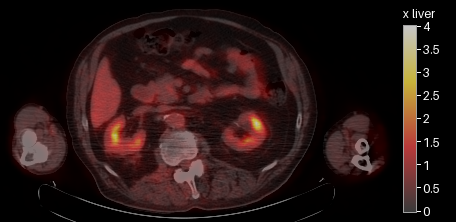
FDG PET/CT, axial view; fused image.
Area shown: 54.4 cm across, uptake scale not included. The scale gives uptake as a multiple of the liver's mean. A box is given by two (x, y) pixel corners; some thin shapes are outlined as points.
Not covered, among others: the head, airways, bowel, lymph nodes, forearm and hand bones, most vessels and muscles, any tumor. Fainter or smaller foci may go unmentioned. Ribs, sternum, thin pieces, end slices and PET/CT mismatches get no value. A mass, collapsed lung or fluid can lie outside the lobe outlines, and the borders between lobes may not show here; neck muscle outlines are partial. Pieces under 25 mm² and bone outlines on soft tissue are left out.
The slice passes through the abdomen.
Outlined structures:
Left kidney: (221, 111)-(265, 150); about 1.5 x liver
Right kidney: (104, 115)-(145, 154); about 1.5 x liver
Liver: (90, 57)-(121, 126); mean uptake on this slice 1.0 times the whole liver's mean
Pancreas: (152, 75)-(176, 102); about 0.7 x liver
Aorta: (165, 113)-(184, 127); about 0.8 x liver
IVC: (157, 105)-(168, 111)
Left paraspinal muscles: (198, 167)-(253, 198); about 0.3 x liver
Right paraspinal muscles: (131, 182)-(189, 204); about 0.4 x liver
Right psoas muscle: (157, 157)-(167, 175)
Vertebrae (parts of two levels): (160, 132)-(196, 165) and (192, 161)-(202, 174) and (178, 167)-(199, 198) and (174, 170)-(179, 181)
Right ribs: (82, 121)-(87, 130) and (105, 166)-(116, 176)
Left ribs: (297, 114)-(301, 128) and (262, 161)-(276, 171)
On PET there is increased uptake at (252, 117)-(261, 130), in or next to the left kidney (up to 3.8 x liver). On PET there is increased uptake at (111, 125)-(119, 143), in or next to the right kidney (up to 3.3 x liver).